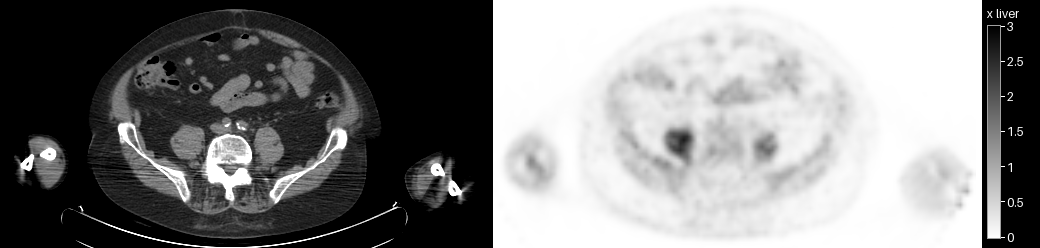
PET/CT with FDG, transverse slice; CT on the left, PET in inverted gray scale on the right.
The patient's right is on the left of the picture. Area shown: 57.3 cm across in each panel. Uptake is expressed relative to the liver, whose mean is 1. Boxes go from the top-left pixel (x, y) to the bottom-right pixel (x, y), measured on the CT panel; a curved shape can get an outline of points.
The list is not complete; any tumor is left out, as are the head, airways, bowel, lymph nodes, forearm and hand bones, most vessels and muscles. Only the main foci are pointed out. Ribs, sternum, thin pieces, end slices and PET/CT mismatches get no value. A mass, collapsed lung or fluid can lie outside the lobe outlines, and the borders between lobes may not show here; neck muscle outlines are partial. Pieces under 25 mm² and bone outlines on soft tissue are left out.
Level of the iliac crests.
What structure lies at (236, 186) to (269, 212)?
Left paraspinal muscles, about 0.4 x liver.
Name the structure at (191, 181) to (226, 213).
Right paraspinal muscles, about 0.3 x liver.
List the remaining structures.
Vertebra: (202, 135) to (251, 200); about 0.8 x liver
Left common iliac artery: (236, 120) to (247, 130)
Left iliac bone: outline (336, 128) (345, 132) (345, 145) (334, 150) (323, 162) (292, 182) (274, 202) (270, 193) (277, 181) (317, 161); about 0.6 x liver
Left gluteus medius: outline (337, 151) (340, 154) (337, 167) (317, 187) (294, 196) (285, 196) (295, 182); about 0.5 x liver
Left common iliac vein: (223, 128) to (232, 131)
Right gluteus medius: outline (124, 146) (168, 179) (177, 194) (169, 195) (143, 182) (123, 156); about 0.6 x liver
Left psoas muscle: (255, 128) to (281, 163); about 1.2 x liver
Right iliac bone: outline (127, 122) (134, 126) (138, 143) (145, 154) (159, 165) (182, 173) (189, 192) (187, 200) (182, 199) (175, 184) (165, 174) (129, 144) (120, 140) (118, 126); about 0.7 x liver
Right common iliac artery: (222, 117) to (231, 126)
Right common iliac vein: (211, 124) to (221, 131)
Right psoas muscle: (172, 127) to (203, 159); overlapped by the focus
Right iliacus muscle: (149, 153) to (174, 166)
A focus of increased uptake lies in the right psoas muscle, at (179, 133) to (196, 153); up to 2.7 x liver.